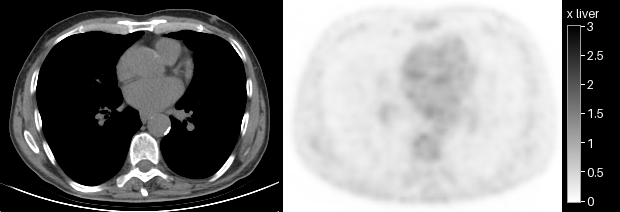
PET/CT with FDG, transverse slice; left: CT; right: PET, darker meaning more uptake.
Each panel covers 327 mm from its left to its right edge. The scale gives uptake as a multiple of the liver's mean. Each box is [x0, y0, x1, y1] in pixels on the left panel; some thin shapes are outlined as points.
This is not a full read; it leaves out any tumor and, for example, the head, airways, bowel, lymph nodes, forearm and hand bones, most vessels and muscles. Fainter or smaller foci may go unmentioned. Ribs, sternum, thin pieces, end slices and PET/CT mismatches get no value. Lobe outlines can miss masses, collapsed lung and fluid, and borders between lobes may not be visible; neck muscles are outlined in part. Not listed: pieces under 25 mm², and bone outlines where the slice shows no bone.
Chest.
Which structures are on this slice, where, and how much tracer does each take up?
[{"structure": "left lower lobe", "location": "[161, 95, 245, 178]", "uptake": "mean uptake 0.3 times the liver's"}, {"structure": "right lower lobe", "location": "[40, 90, 140, 185]", "uptake": "mean uptake 0.3 times the liver's"}, {"structure": "right middle lobe", "location": "[36, 34, 120, 110]", "uptake": "mean uptake 0.2 times the liver's"}, {"structure": "left upper lobe", "location": "[168, 30, 245, 102]", "uptake": "mean uptake 0.2 times the liver's"}, {"structure": "right upper lobe", "location": "[77, 31, 142, 53]"}, {"structure": "left atrium", "location": "[127, 79, 178, 111]", "uptake": "mean uptake 0.8 times the liver's"}, {"structure": "right atrium", "location": "[116, 55, 129, 80]"}, {"structure": "aorta", "location": "[129, 49, 156, 75] and [148, 113, 170, 137]", "uptake": "mean uptake 0.8 times the liver's"}, {"structure": "junction of the right ventricular outflow tract and the main pulmonary artery", "location": "[155, 39, 178, 64]"}, {"structure": "left deep back muscles", "location": "[149, 179, 181, 193]", "uptake": "mean uptake 0.4 times the liver's"}, {"structure": "right deep back muscles", "location": "[114, 179, 140, 194]", "uptake": "mean uptake 0.3 times the liver's"}, {"structure": "right scapula", "location": "[24, 131, 38, 152]"}, {"structure": "sternum", "location": "[126, 21, 155, 31]"}, {"structure": "vertebrae (parts of two levels)", "location": "[130, 134, 157, 164] and outline 153,169 170,179 154,175 144,181 137,176 132,176 122,185 117,185 119,177 133,170 146,173 and [142, 189, 146, 195]", "uptake": "mean uptake 0.8 times the liver's"}, {"structure": "right ribs", "location": "[55, 29, 79, 42] and [30, 72, 37, 92] and [35, 111, 41, 130] and [44, 143, 54, 164] and [70, 182, 101, 192]"}, {"structure": "left ribs", "location": "[232, 41, 245, 59] and [246, 80, 251, 96] and [241, 114, 247, 134] and [210, 156, 233, 180]"}]